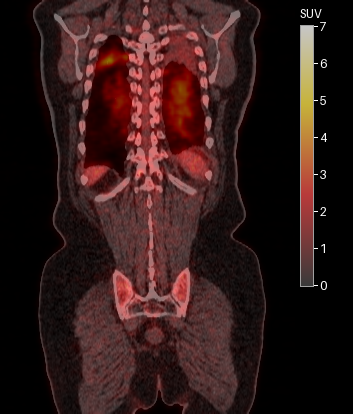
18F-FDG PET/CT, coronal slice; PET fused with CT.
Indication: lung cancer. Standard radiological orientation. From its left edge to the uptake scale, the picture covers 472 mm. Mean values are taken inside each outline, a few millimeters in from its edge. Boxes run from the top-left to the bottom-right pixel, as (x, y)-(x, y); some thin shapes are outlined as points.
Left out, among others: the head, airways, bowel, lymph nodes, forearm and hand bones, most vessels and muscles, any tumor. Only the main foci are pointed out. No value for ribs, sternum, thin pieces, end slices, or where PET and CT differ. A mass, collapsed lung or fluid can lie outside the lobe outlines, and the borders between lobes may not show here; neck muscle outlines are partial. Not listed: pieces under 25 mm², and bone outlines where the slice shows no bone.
The plane lies in the back part of the trunk.
[{"structure": "liver", "location": "(87, 167)-(106, 181)", "uptake": "SUVmean about 2.7"}, {"structure": "left lower lobe", "location": "(162, 39)-(203, 153)", "uptake": "SUVmean about 1.8 outside the foci"}, {"structure": "right lower lobe", "location": "(85, 60)-(129, 171)", "uptake": "SUVmean about 1.1"}, {"structure": "right upper lobe", "location": "(97, 37)-(126, 66)"}, {"structure": "spleen", "location": "(179, 152)-(206, 177)", "uptake": "SUVmean about 2.2"}, {"structure": "left deep back muscles", "location": "(153, 180)-(195, 293) and (148, 0)-(167, 35)", "uptake": "SUVmean about 0.7"}, {"structure": "right deep back muscles", "location": "(102, 191)-(148, 293) and (122, 2)-(142, 36)", "uptake": "SUVmean about 0.7"}, {"structure": "left gluteus maximus", "location": "(177, 279)-(234, 400)", "uptake": "SUVmean about 0.6"}, {"structure": "right gluteus maximus", "location": "(76, 283)-(132, 413)", "uptake": "SUVmean about 0.6"}, {"structure": "left ilium", "location": "(172, 268)-(189, 316)", "uptake": "SUVmean about 2.2"}, {"structure": "right ilium", "location": "(113, 270)-(132, 317)", "uptake": "SUVmean about 2.2"}, {"structure": "sacrum", "location": "(125, 281)-(179, 317)", "uptake": "SUVmean about 1.0"}, {"structure": "left scapula", "location": "outline (233, 11) (238, 11) (239, 13) (239, 16) (238, 16) (237, 18) (236, 18) (235, 20) (230, 24) (230, 25) (228, 25) (226, 29) (224, 29) (223, 30) (222, 33) (220, 34) (220, 35) (217, 39) (217, 50) (218, 51) (218, 61) (217, 62) (217, 68) (215, 71) (215, 76) (214, 77) (214, 80) (212, 81) (210, 81) (208, 80) (208, 77) (209, 77) (211, 73) (213, 72) (213, 69) (215, 68) (215, 66) (216, 65) (216, 54) (217, 54) (218, 52) (216, 48) (216, 43) (215, 42) (215, 39) (214, 38) (212, 38) (211, 36) (208, 36) (207, 34) (205, 33) (205, 32) (206, 32) (207, 34) (217, 34) (218, 32) (219, 32) (220, 30) (222, 29) (223, 26) (225, 25) (226, 22) (229, 20) (230, 13) (232, 13)", "uptake": "SUVmean about 0.7"}, {"structure": "right scapula", "location": "outline (55, 13) (59, 15) (68, 31) (75, 36) (84, 34) (88, 26) (84, 38) (79, 38) (76, 41) (76, 63) (81, 73) (79, 80) (75, 65) (75, 43) (59, 22) (55, 20)"}, {"structure": "vertebrae (parts of 17 levels)", "location": "(143, 7)-(147, 16) and (143, 21)-(148, 29) and (126, 26)-(131, 31) and (158, 26)-(166, 33) and (139, 32)-(153, 42) and (130, 41)-(159, 55) and (133, 54)-(143, 65) and (149, 54)-(155, 65) and (135, 67)-(141, 80) and (150, 71)-(154, 80) and (137, 86)-(140, 93) and (150, 88)-(154, 96) and (137, 103)-(141, 113) and (149, 103)-(154, 115) and (136, 118)-(140, 126) and (150, 118)-(153, 126) and (135, 133)-(140, 145) and (151, 133)-(156, 145) and (132, 148)-(145, 173) and (148, 148)-(161, 171) and (134, 170)-(139, 179) and (157, 170)-(161, 179) and (142, 176)-(153, 190) and (158, 185)-(161, 192) and (134, 187)-(137, 192) and (146, 195)-(151, 207) and (148, 214)-(151, 229) and (149, 232)-(152, 248) and (148, 251)-(152, 265) and (148, 268)-(153, 278)", "uptake": "SUVmean about 1.8"}, {"structure": "right ribs", "location": "(95, 34)-(106, 42) and (121, 37)-(129, 46) and (89, 49)-(96, 59) and (129, 54)-(135, 61) and (87, 66)-(92, 76) and (129, 67)-(135, 76) and (85, 81)-(90, 93) and (130, 81)-(136, 93) and (132, 97)-(136, 106) and (83, 99)-(87, 111) and (132, 114)-(136, 123) and (79, 122)-(84, 134) and (127, 133)-(134, 139) and (79, 142)-(84, 153) and (127, 150)-(133, 158) and (80, 174)-(86, 183) and outline (124, 178) (128, 178) (127, 183) (112, 196) (105, 199) (96, 198) (101, 193) (108, 193) (114, 189) (116, 185) (123, 181)"}, {"structure": "left ribs", "location": "(168, 24)-(183, 29) and (186, 32)-(196, 40) and (161, 37)-(167, 44) and (194, 47)-(202, 55) and (156, 54)-(162, 61) and (199, 62)-(204, 72) and (155, 67)-(159, 78) and (200, 79)-(206, 89) and (154, 82)-(159, 93) and (154, 96)-(158, 106) and (203, 96)-(206, 108) and (154, 112)-(158, 123) and (205, 116)-(209, 130) and (156, 131)-(162, 138) and (205, 139)-(211, 147) and (160, 150)-(166, 156) and (205, 170)-(210, 179) and outline (170, 174) (180, 182) (190, 185) (194, 190) (192, 192) (187, 192) (183, 188) (180, 188) (176, 184) (172, 183) (172, 180) (169, 177)"}]
Focal uptake in the right upper lobe, at (101, 54)-(113, 65): peak SUV 4.7 in this picture. There is a focus of increased uptake in the left lower lobe (peak SUV 4.0 in this picture), at (174, 82)-(187, 104). There is a focus of increased uptake in the left lower lobe (peak SUV 3.4 in this picture), at (178, 107)-(189, 113).